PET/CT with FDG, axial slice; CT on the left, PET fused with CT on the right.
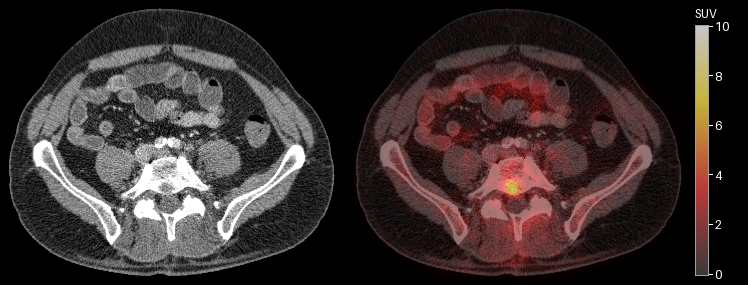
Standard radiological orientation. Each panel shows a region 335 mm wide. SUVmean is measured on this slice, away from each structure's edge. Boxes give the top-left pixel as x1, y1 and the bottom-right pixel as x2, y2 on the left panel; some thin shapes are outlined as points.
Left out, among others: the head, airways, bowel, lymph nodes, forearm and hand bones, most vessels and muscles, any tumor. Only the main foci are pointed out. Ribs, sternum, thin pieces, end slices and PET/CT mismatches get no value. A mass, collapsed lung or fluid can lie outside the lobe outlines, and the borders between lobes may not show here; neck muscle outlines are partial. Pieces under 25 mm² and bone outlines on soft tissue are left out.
The slice passes through the pelvis.
| Structure | Location | Uptake |
|---|---|---|
| left common iliac artery | x1=168 y1=138 x2=181 y2=148 | - |
| right common iliac artery | x1=154 y1=136 x2=167 y2=148 | - |
| left iliac vein | x1=156 y1=149 x2=168 y2=154 | - |
| right iliac vein | x1=136 y1=145 x2=150 y2=163 | - |
| left paraspinal muscles | x1=179 y1=221 x2=216 y2=255 | mean SUV 1.5 |
| right paraspinal muscles | x1=123 y1=221 x2=165 y2=258 | mean SUV 1.4 |
| left gluteus medius | outline 290,175 295,175 295,181 285,198 273,208 240,223 240,215 248,205 | mean SUV 0.7 |
| right gluteus medius | outline 42,172 48,173 66,192 84,202 95,213 101,228 94,228 63,206 46,188 | mean SUV 0.8 |
| left psoas muscle | x1=199 y1=141 x2=238 y2=175 | mean SUV 1.1 |
| left iliacus muscle | outline 279,156 281,156 281,160 272,172 260,178 250,188 242,192 234,192 234,189 243,182 262,175 | - |
| right psoas muscle | x1=97 y1=147 x2=133 y2=184 | mean SUV 1.1 |
| right iliacus muscle | x1=66 y1=172 x2=96 y2=194 | - |
| left iliac bone | outline 294,144 298,144 304,153 301,166 246,204 233,224 232,234 225,240 217,222 222,220 229,202 269,181 | mean SUV 1.6 |
| right iliac bone | outline 43,139 50,142 65,177 77,189 110,207 119,226 118,237 112,243 106,238 105,227 97,213 34,160 34,147 | mean SUV 1.5 |
| vertebra | x1=123 y1=158 x2=207 y2=198 and outline 186,198 195,202 201,211 191,212 179,218 173,227 171,240 168,238 163,215 181,212 185,208 and x1=137 y1=202 x2=159 y2=218 | mean SUV 2.6 outside the focus |
A focus of increased uptake lies in the spine, at x1=157 y1=178 x2=172 y2=195; SUV up to 8.0 here.